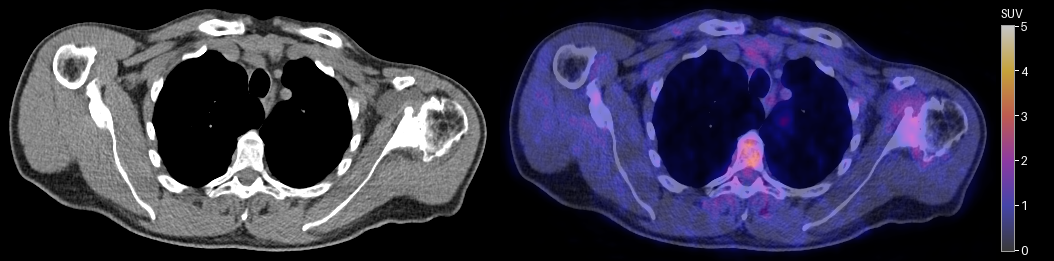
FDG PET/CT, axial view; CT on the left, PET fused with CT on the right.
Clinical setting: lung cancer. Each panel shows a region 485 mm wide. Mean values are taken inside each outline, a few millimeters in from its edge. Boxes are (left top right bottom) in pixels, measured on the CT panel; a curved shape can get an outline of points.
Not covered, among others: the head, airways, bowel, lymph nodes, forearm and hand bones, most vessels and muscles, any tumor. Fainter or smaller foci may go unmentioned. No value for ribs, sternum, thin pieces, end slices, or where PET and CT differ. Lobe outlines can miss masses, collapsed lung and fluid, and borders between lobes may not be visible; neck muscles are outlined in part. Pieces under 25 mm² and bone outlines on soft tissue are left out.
The slice passes through the chest.
[{"structure": "left upper lobe", "location": "(261 59 351 188)", "uptake": "SUVmean about 0.4"}, {"structure": "right upper lobe", "location": "(153 52 263 186)", "uptake": "SUVmean about 0.3"}, {"structure": "left thyroid lobe", "location": "(266 42 281 56)"}, {"structure": "left deep back muscles", "location": "(250 193 280 218)", "uptake": "SUVmean about 1.3"}, {"structure": "right deep back muscles", "location": "(206 195 240 221)", "uptake": "SUVmean about 1.2"}, {"structure": "left clavicle", "location": "(297 28 342 47)", "uptake": "SUVmean about 0.6"}, {"structure": "right clavicle", "location": "(198 20 243 34)", "uptake": "SUVmean about 0.9"}, {"structure": "left humerus", "location": "(412 98 467 159)", "uptake": "SUVmean about 0.7"}, {"structure": "right humerus", "location": "(53 44 95 88)", "uptake": "SUVmean about 0.5"}, {"structure": "left scapula", "location": "outline 407,107 414,111 411,130 418,147 406,146 387,153 336,213 305,230 307,223 327,216 364,180 and (393 77 413 89)", "uptake": "SUVmean about 1.4"}, {"structure": "right scapula", "location": "outline 95,80 111,117 117,156 134,192 151,208 153,218 134,197 116,163 110,135 98,127 91,114 86,91", "uptake": "SUVmean about 1.1"}, {"structure": "vertebrae (parts of three levels)", "location": "(241 130 261 141) and (233 141 263 171) and (210 176 283 198) and (242 210 246 218)", "uptake": "SUVmean about 2.3"}, {"structure": "right ribs", "location": "(182 47 205 60) and (152 79 161 101) and (147 124 154 138) and (150 150 158 166) and (206 167 232 187) and (159 176 188 192)"}, {"structure": "left ribs", "location": "(315 62 332 75) and (349 99 357 120) and (350 135 358 151) and (338 159 349 174) and outline 264,170 271,179 291,189 329,184 325,191 317,195 285,195 263,178"}]